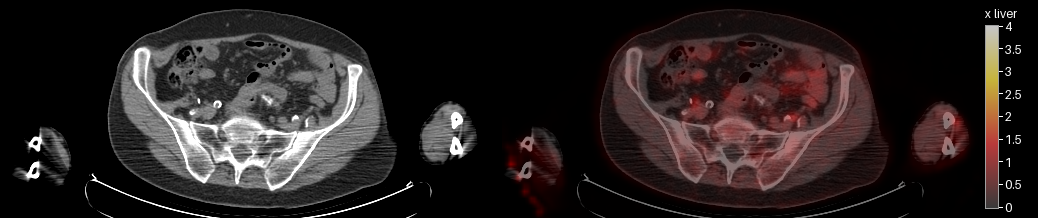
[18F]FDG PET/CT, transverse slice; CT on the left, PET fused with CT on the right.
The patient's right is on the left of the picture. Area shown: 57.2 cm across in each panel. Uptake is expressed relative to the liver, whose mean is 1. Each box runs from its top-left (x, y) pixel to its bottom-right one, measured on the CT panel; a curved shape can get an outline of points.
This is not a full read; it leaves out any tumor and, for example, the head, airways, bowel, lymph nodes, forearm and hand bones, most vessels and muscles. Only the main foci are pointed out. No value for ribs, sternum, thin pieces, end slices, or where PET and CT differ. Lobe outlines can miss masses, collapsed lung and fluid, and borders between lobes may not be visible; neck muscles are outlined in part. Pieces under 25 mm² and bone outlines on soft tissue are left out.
Pelvic level.
| Structure | Location | Uptake |
|---|---|---|
| left iliac artery | (305, 117) to (312, 125) | - |
| right iliac artery | (190, 110) to (197, 114) | - |
| left iliac vein | (279, 119) to (299, 130) | - |
| right iliac vein | (201, 105) to (214, 118) | - |
| left deep back muscles | (242, 170) to (263, 188) | mean uptake 0.4 times the liver's |
| right deep back muscles | (212, 165) to (232, 184) | mean uptake 0.4 times the liver's |
| left gluteus maximus | outline (341, 157) (347, 157) (348, 160) (336, 171) (306, 185) (291, 187) (300, 175) | mean uptake 0.2 times the liver's |
| right gluteus maximus | outline (149, 143) (170, 154) (183, 168) (184, 174) (174, 172) (157, 159) (148, 149) | mean uptake 0.2 times the liver's |
| left gluteus medius | outline (367, 84) (373, 89) (377, 99) (376, 124) (368, 139) (304, 167) (307, 159) (325, 138) (353, 119) (362, 105) (363, 88) | mean uptake 0.3 times the liver's |
| right gluteus medius | outline (125, 78) (138, 92) (149, 111) (171, 133) (179, 148) (179, 154) (174, 154) (145, 134) (129, 118) (122, 100) (121, 87) | mean uptake 0.2 times the liver's |
| left iliacus | outline (345, 81) (348, 85) (348, 100) (343, 112) (327, 125) (312, 127) (320, 117) (330, 113) (339, 99) | - |
| right iliopsoas | (159, 96) to (193, 113) and (150, 81) to (153, 93) | - |
| left ilium | outline (350, 65) (358, 65) (362, 69) (356, 83) (352, 110) (342, 122) (317, 141) (284, 184) (271, 190) (265, 173) (273, 168) (277, 158) (293, 147) (296, 135) (324, 129) (344, 112) (349, 100) | mean uptake 0.5 times the liver's |
| right ilium | outline (139, 48) (149, 51) (146, 87) (151, 98) (166, 114) (190, 124) (192, 138) (209, 156) (213, 170) (204, 182) (187, 169) (171, 126) (133, 79) (134, 55) | mean uptake 0.4 times the liver's |
| sacrum | (190, 116) to (295, 180) | mean uptake 0.5 times the liver's |